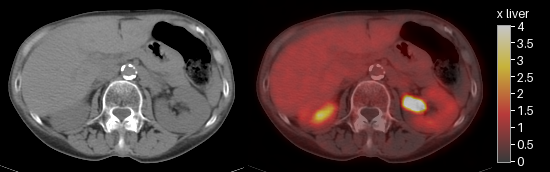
PET/CT with FDG, transverse slice; CT on the left, PET fused with CT on the right.
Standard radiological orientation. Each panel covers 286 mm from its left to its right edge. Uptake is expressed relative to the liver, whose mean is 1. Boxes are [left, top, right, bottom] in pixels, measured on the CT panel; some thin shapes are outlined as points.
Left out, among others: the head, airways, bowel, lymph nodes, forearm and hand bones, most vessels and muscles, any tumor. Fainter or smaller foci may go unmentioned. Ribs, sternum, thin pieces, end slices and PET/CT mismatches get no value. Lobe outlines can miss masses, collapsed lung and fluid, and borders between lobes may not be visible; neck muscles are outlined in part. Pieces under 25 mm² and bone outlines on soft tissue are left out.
Abdominal level.
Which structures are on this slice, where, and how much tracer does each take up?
[{"structure": "left kidney", "location": "[156, 88, 207, 131]", "uptake": "mean uptake 1.2 times the liver's"}, {"structure": "right kidney", "location": "[52, 109, 83, 129]", "uptake": "mean uptake 1.9 times the liver's"}, {"structure": "liver", "location": "[22, 18, 155, 116]", "uptake": "mean uptake on this slice 1.0 times the whole liver's mean"}, {"structure": "pancreas", "location": "[131, 49, 145, 60]"}, {"structure": "spleen", "location": "[206, 71, 220, 106]"}, {"structure": "stomach", "location": "[144, 41, 183, 74]", "uptake": "mean uptake 0.7 times the liver's"}, {"structure": "aorta", "location": "[121, 64, 137, 78]"}, {"structure": "inferior vena cava", "location": "[98, 64, 117, 79]"}, {"structure": "left deep back muscles", "location": "[128, 127, 173, 155]", "uptake": "mean uptake 0.3 times the liver's"}, {"structure": "right deep back muscles", "location": "[70, 129, 116, 153]", "uptake": "mean uptake 0.4 times the liver's"}, {"structure": "left psoas", "location": "[146, 97, 151, 115]"}, {"structure": "right psoas", "location": "[91, 98, 97, 114]"}, {"structure": "vertebrae (parts of two levels)", "location": "[88, 81, 147, 131] and [109, 122, 116, 129] and [125, 122, 133, 129] and [119, 139, 122, 145]", "uptake": "mean uptake 0.7 times the liver's"}, {"structure": "right ribs", "location": "[15, 77, 19, 90] and [31, 113, 40, 123]"}, {"structure": "left ribs", "location": "[224, 81, 228, 95] and [207, 116, 215, 126]"}]
Increased uptake in or close to the left kidney lies at [154, 95, 178, 112]; peak above 4 times the liver's mean, the top of the scale. Increased uptake in or close to the right kidney lies at [66, 106, 85, 121]; peak uptake 3.4 times the liver's mean.